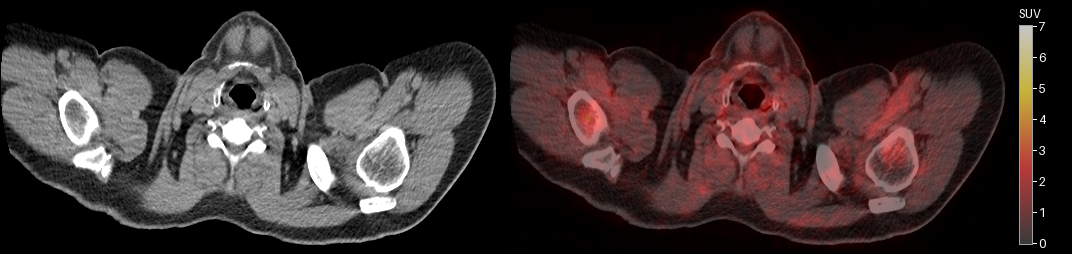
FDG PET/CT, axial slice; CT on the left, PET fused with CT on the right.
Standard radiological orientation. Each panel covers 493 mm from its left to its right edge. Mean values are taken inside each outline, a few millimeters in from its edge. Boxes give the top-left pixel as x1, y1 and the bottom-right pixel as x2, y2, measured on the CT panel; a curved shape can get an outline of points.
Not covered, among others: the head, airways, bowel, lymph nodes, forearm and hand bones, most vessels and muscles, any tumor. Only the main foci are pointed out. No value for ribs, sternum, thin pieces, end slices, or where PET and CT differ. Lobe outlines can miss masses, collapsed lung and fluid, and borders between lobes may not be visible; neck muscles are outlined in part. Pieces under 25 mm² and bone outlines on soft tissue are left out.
Level of the lower cervical spine.
| Structure | Location | Uptake |
|---|---|---|
| left deep back muscles (part) | x1=238 y1=157 x2=261 y2=190 | SUVmean 1.2 |
| right deep back muscles (part) | x1=195 y1=150 x2=223 y2=183 | SUVmean 1.1 |
| left clavicle | x1=308 y1=144 x2=337 y2=191 | SUVmean 1.0 |
| right clavicle | x1=102 y1=156 x2=110 y2=176 | - |
| left humerus | x1=356 y1=127 x2=408 y2=193 | SUVmean 1.1 |
| right humerus | x1=59 y1=90 x2=99 y2=148 | SUVmean 1.9 |
| left scapula | x1=360 y1=192 x2=394 y2=213 | SUVmean 0.6 |
| right scapula | x1=72 y1=146 x2=106 y2=171 | SUVmean 0.7 |
| cervical vertebrae (parts of two levels) | x1=208 y1=119 x2=265 y2=142 and x1=208 y1=134 x2=227 y2=153 and x1=244 y1=140 x2=265 y2=153 and x1=231 y1=156 x2=237 y2=162 | SUVmean 1.5 |